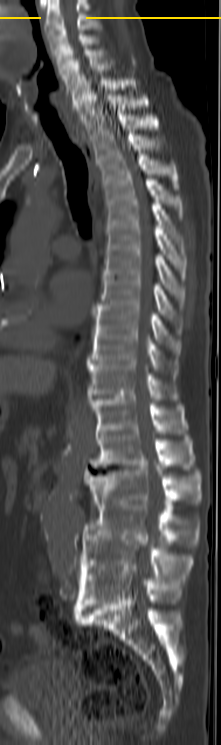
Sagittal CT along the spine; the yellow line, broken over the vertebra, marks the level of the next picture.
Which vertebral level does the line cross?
Level: C2.
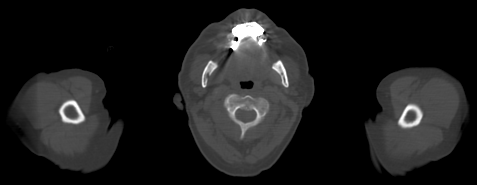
Axial CT, bone window.
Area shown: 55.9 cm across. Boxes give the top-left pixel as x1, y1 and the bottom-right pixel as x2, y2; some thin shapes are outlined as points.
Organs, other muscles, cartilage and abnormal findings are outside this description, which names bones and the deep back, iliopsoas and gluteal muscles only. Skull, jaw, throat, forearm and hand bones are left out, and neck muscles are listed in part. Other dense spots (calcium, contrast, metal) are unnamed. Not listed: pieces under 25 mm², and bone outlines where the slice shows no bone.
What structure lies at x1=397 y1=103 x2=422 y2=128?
Left humerus.
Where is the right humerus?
At x1=59 y1=99 x2=84 y2=124.
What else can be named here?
C2 vertebra: x1=225 y1=95 x2=268 y2=137